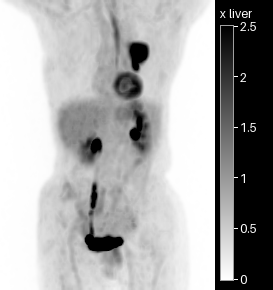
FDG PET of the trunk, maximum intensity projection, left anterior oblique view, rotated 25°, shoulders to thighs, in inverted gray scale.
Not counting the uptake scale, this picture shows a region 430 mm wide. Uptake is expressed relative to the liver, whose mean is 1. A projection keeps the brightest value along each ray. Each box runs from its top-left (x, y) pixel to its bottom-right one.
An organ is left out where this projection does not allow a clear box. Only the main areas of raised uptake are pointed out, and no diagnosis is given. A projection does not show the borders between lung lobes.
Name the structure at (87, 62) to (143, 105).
Heart, peak above 2.5 times the liver's mean, the top of the scale.
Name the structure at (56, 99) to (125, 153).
Liver, projected value about 1.1 x the liver's mean.
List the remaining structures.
Urinary bladder: (83, 229) to (125, 253); peak above 2.5 times the liver's mean, the top of the scale
Left kidney: (126, 102) to (155, 163); peak above 2.5 times the liver's mean, the top of the scale
Right kidney: (73, 133) to (99, 163); peak above 2.5 times the liver's mean, the top of the scale
Increased uptake in the left lung field, in or next to the left lower lobe covers (127, 42) to (149, 72) (peak above 2.5 times the liver's mean, the top of the scale). An area of increased uptake lies over the right deep back muscles, covering (111, 17) to (120, 50); peak uptake 1.8 times the liver's mean.
Further areas of uptake project over the abdomen or pelvis at (89, 184) to (97, 208); peak above 2.5 times the liver's mean, the top of the scale.